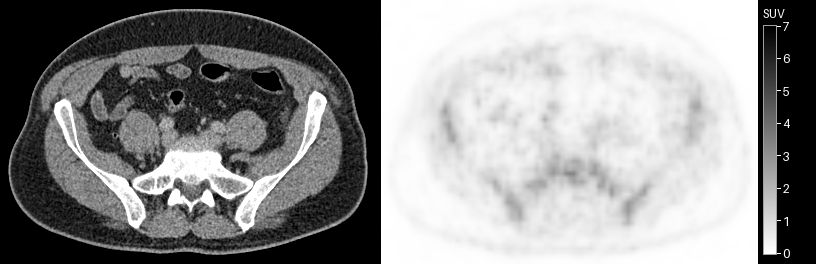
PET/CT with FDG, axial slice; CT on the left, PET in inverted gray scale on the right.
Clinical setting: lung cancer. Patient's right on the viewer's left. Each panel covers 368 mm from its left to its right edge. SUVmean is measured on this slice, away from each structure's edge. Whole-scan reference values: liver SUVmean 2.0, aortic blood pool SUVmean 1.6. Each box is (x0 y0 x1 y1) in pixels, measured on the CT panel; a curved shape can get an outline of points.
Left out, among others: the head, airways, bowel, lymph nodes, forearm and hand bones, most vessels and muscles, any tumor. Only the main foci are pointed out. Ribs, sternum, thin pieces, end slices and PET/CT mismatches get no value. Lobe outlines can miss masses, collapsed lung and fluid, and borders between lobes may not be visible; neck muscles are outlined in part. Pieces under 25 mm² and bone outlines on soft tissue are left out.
The slice passes through the pelvis.
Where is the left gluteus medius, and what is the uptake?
Outline 328,117 340,137 340,155 333,175 320,190 303,201 275,215 262,216 262,203 304,161 318,142; SUVmean about 0.6.
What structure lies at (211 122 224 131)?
Left iliac artery.
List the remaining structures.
Right iliac vein: (161 131 173 147)
Right deep back muscles: (147 205 186 235); SUVmean about 0.7
Left iliac vein: (201 129 223 147)
Right iliacus: outline 77,119 83,119 90,141 97,149 115,154 127,163 129,170 126,173 108,170 88,155 77,133; SUVmean about 0.6
Right ilium: outline 62,99 70,102 76,139 87,158 105,172 123,177 143,203 144,218 138,227 128,222 122,200 68,145 54,113 54,106; SUVmean about 1.9
Right gluteus maximus: (107 222 120 227)
Left deep back muscles: (194 208 233 236); SUVmean about 0.6
Right psoas: (121 112 156 155); SUVmean about 0.7
Right iliac artery: (159 117 173 130)
Left psoas: (224 112 266 151); SUVmean about 0.7
Left gluteus maximus: (267 217 284 225)
Right gluteus medius: outline 48,126 58,131 73,158 120,200 123,213 118,218 105,215 74,198 54,178 44,153 44,134; SUVmean about 0.6
Left ilium: outline 313,91 320,92 326,99 317,135 303,156 287,169 258,203 253,224 244,232 236,221 237,208 257,180 280,171 298,153 304,139 308,97; SUVmean about 1.9
Left iliacus: outline 301,105 306,118 297,150 278,167 260,175 254,173 251,170 253,163 281,144 294,112; SUVmean about 0.7
Sacrum: (133 149 252 199) and (168 189 190 208) and (201 191 213 205); SUVmean about 1.9